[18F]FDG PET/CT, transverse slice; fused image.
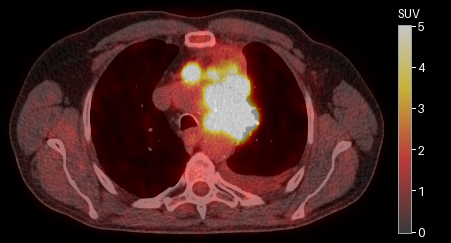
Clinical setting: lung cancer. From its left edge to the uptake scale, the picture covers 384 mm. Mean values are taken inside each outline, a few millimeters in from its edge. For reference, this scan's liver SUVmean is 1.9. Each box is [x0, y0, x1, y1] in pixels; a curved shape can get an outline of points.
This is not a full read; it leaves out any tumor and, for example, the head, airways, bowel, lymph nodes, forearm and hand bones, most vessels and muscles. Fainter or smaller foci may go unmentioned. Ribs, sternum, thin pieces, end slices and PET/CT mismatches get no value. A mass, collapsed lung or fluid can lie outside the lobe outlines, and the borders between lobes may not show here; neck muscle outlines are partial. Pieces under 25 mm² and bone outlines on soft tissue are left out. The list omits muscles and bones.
The slice passes through the chest.
| Structure | Location | Uptake |
|---|---|---|
| left lower lobe | [228, 154, 290, 174] | - |
| left upper lobe | [228, 42, 311, 166] | SUVmean 0.5, well below the liver |
| right upper lobe | [91, 38, 190, 199] | SUVmean 0.5, well below the liver |
| aorta | [174, 84, 240, 157] | SUVmean 1.8, similar to the liver |
An area of increased uptake lies in the chest, left of the midline, next to the left upper lobe and the aorta, covering [181, 62, 259, 144]; peak above SUV 5, the top of the scale.